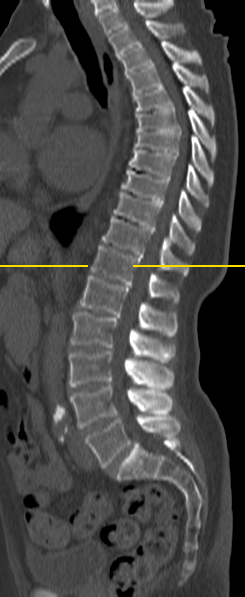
The yellow line on this side view shows where the following axial slice lies.
The slice is at T12.
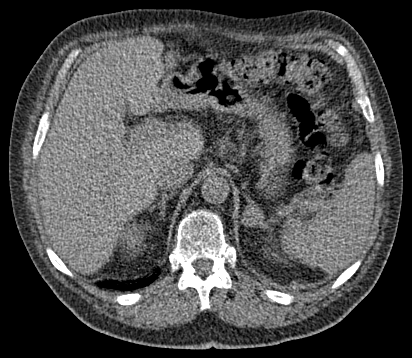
Transverse CT slice, soft-tissue window.
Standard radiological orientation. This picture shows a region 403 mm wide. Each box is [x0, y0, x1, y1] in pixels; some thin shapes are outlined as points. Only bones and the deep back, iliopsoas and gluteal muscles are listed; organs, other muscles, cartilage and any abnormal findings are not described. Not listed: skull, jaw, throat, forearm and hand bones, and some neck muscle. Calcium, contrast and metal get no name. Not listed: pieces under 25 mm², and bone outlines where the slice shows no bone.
Part of T11 at [187, 275, 221, 308]. T12: [175, 210, 231, 288]. The left rib 8 is at [358, 96, 372, 120]. Left rib 9 at [375, 152, 383, 183]. Left rib 10 at [333, 261, 360, 286]. The left rib 11 is at [269, 292, 292, 303]. The left rib 12 is at [227, 248, 235, 263]. Right rib 9: [33, 115, 48, 154]. Right rib 10: [47, 249, 71, 274]. Right rib 11 at [116, 295, 138, 303]. Right rib 12 at [170, 255, 178, 268]. Left paraspinal muscles at [213, 283, 283, 325]. Right paraspinal muscles: [130, 284, 197, 323].